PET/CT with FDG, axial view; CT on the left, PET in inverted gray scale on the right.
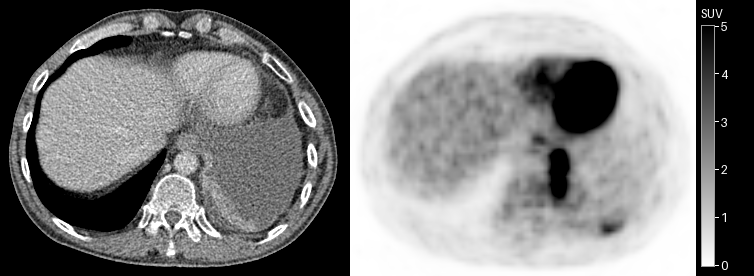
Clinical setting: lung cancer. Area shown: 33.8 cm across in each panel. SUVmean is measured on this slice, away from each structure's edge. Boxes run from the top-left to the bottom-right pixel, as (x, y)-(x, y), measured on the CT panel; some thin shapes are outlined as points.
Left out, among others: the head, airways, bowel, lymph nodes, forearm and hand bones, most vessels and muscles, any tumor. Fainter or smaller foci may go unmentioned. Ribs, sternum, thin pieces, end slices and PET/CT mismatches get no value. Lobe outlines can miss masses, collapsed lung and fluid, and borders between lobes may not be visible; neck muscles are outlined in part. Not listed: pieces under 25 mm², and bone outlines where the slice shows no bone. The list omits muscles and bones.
Lower chest and upper abdomen.
[{"structure": "liver", "location": "(35, 56)-(183, 191)", "uptake": "mean SUV 2.1"}, {"structure": "lower lobe of the right lung", "location": "outline (38, 98) (37, 114) (32, 124) (35, 166) (46, 185) (59, 195) (81, 203) (106, 198) (163, 155) (142, 203) (125, 225) (106, 231) (73, 225) (50, 211) (39, 198) (27, 161) (27, 133) and (46, 69)-(62, 83)", "uptake": "mean SUV 0.5, well below the liver"}, {"structure": "middle lobe of the right lung", "location": "outline (113, 36) (126, 36) (128, 41) (92, 54) (79, 55) (70, 60) (70, 56) (78, 50) (89, 49) (96, 42)"}, {"structure": "heart muscle", "location": "(204, 59)-(262, 121)", "uptake": "above the display maximum of SUV 5"}, {"structure": "left ventricle", "location": "(223, 67)-(251, 98)", "uptake": "above the display maximum of SUV 5"}, {"structure": "right ventricle", "location": "(172, 50)-(235, 94)", "uptake": "mean SUV 3.8, above the liver"}, {"structure": "aorta", "location": "(173, 152)-(197, 174)", "uptake": "mean SUV 1.8, similar to the liver"}, {"structure": "IVC", "location": "(135, 139)-(159, 160)", "uptake": "mean SUV 2.0, similar to the liver"}]
Focal uptake in the lower chest or upper abdomen, left of the midline, next to the aorta, at (198, 148)-(219, 200): peak above the display maximum of SUV 5. There is a focus of increased uptake in the lower chest or upper abdomen, left of the midline (SUV up to 4.5 here), at (254, 227)-(261, 231).